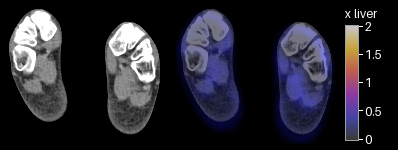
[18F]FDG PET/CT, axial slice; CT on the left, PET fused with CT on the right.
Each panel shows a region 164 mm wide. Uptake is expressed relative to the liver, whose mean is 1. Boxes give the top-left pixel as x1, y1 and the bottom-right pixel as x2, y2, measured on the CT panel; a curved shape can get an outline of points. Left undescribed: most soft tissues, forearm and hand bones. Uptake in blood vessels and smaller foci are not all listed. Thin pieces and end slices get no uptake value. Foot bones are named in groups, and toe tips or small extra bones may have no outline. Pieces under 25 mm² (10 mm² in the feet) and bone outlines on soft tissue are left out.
The slice passes through the ankles or feet.
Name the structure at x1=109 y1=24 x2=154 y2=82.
Left tarsal bones, mean uptake 0.1 times the liver's.
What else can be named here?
Right tarsal and metatarsal bones: x1=13 y1=12 x2=55 y2=70; mean uptake 0.1 times the liver's